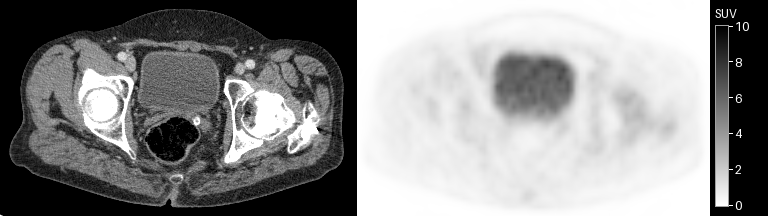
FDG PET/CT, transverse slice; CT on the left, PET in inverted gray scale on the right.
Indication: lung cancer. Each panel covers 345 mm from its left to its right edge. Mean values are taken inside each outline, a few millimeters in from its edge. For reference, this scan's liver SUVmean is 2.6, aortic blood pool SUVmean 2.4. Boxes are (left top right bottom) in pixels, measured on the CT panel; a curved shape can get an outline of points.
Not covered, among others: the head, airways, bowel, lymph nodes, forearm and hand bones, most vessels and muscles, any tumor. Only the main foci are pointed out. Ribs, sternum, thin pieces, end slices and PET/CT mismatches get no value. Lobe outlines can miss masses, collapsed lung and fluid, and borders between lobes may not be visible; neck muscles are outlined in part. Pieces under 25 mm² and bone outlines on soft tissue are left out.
The slice passes through the pelvis.
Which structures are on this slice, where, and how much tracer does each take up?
Urinary bladder, (138 52 218 112), peak SUV 7.2 in this picture. Left external iliac or femoral artery at (245 59 255 68). The right external iliac or femoral artery is at (118 52 126 61). Left external iliac or femoral vein: (234 63 246 74). Right external iliac or femoral vein: (125 57 135 71). Left gluteus maximus, outline 318,146 320,155 303,167 282,171 243,187 206,193 196,190 198,180 208,174 247,168 270,160 290,159, SUVmean 0.7. Right gluteus maximus outline 39,128 61,132 81,145 124,163 149,177 157,190 149,195 139,193 86,171 47,161 33,148 33,134: SUVmean 0.7. Right gluteus medius, (27 63 55 125), SUVmean 0.7. Right gluteus minimus (56 66 83 127): SUVmean 1.2. Left iliopsoas (258 63 281 87): SUVmean 0.9. Right iliopsoas (81 45 121 74): SUVmean 0.8. The left acetabulum, superior pubic ramus and ischium are at (224 79 263 162), SUVmean 1.4. Right hip bone around the acetabulum, (80 69 132 153), SUVmean 1.2. Coccyx or lowest sacrum at (172 174 181 179). Left femur, (241 90 318 151), SUVmean 1.8. Right femur (85 89 119 122): SUVmean 1.4.